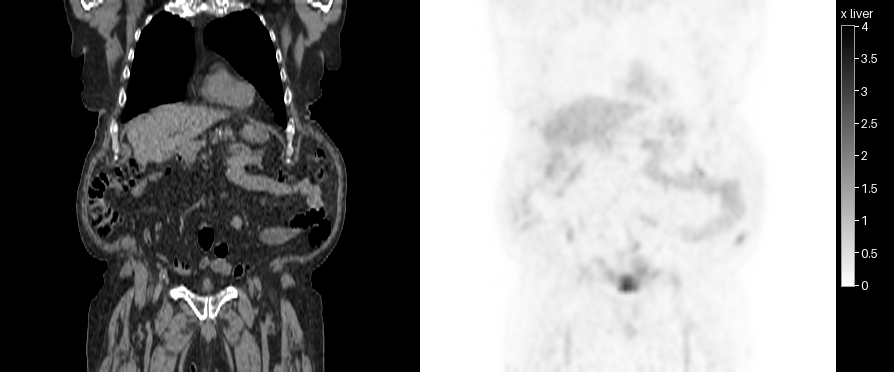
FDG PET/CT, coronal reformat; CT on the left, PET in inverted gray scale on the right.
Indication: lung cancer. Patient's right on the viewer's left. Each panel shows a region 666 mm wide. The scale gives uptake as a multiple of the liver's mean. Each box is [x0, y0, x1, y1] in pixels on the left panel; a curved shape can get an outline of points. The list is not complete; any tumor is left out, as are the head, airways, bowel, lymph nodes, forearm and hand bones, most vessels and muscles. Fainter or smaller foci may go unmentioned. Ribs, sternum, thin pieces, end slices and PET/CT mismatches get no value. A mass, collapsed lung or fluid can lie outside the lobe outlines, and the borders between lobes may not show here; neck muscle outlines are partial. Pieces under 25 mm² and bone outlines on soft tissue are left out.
The plane lies in the front part of the trunk.
[{"structure": "bladder", "location": "[203, 278, 211, 290]"}, {"structure": "liver", "location": "[126, 103, 230, 171]", "uptake": "here 0.8 times the whole liver's mean"}, {"structure": "middle lobe of the right lung", "location": "[122, 50, 191, 121]", "uptake": "about 0.2 x liver"}, {"structure": "upper lobe of the left lung", "location": "[204, 13, 285, 127]", "uptake": "about 0.1 x liver"}, {"structure": "upper lobe of the right lung", "location": "[136, 13, 193, 65]", "uptake": "about 0.2 x liver"}, {"structure": "pancreas", "location": "[211, 125, 234, 143] and [202, 153, 204, 158]", "uptake": "about 0.5 x liver"}, {"structure": "stomach with its contents", "location": "[242, 122, 268, 143] and [179, 141, 204, 158]", "uptake": "about 0.6 x liver"}, {"structure": "heart muscle", "location": "[231, 81, 255, 105]"}, {"structure": "left ventricle", "location": "[237, 88, 251, 102]"}, {"structure": "right ventricle", "location": "[201, 66, 239, 108]", "uptake": "about 0.6 x liver"}, {"structure": "left external iliac or femoral artery", "location": "[254, 278, 260, 290]"}, {"structure": "right external iliac or femoral artery", "location": "[159, 269, 166, 277]"}, {"structure": "left femoral vein", "location": "[249, 281, 254, 296]"}, {"structure": "right external iliac or femoral vein", "location": "[164, 275, 168, 283]"}, {"structure": "right iliopsoas muscle", "location": "[134, 263, 155, 305]", "uptake": "about 0.3 x liver"}, {"structure": "left pubis", "location": "[208, 288, 236, 318]", "uptake": "about 0.4 x liver"}, {"structure": "right pubis", "location": "[171, 288, 207, 318]", "uptake": "about 0.4 x liver"}, {"structure": "left clavicle", "location": "[215, 0, 228, 5]"}, {"structure": "right clavicle", "location": "[177, 0, 193, 5]"}, {"structure": "left humerus", "location": "[308, 0, 331, 12]"}, {"structure": "right humerus", "location": "[81, 0, 102, 8]"}, {"structure": "sternum", "location": "[185, 3, 222, 15]"}, {"structure": "right ribs", "location": "[146, 16, 151, 24] and [135, 31, 139, 40] and [128, 50, 133, 58] and [124, 69, 128, 77] and [119, 91, 125, 105] and [111, 119, 116, 130]"}, {"structure": "left ribs", "location": "[260, 16, 265, 24] and [270, 31, 274, 40] and [276, 50, 281, 62] and [281, 69, 285, 80] and [284, 91, 290, 105] and [288, 119, 294, 127]"}]